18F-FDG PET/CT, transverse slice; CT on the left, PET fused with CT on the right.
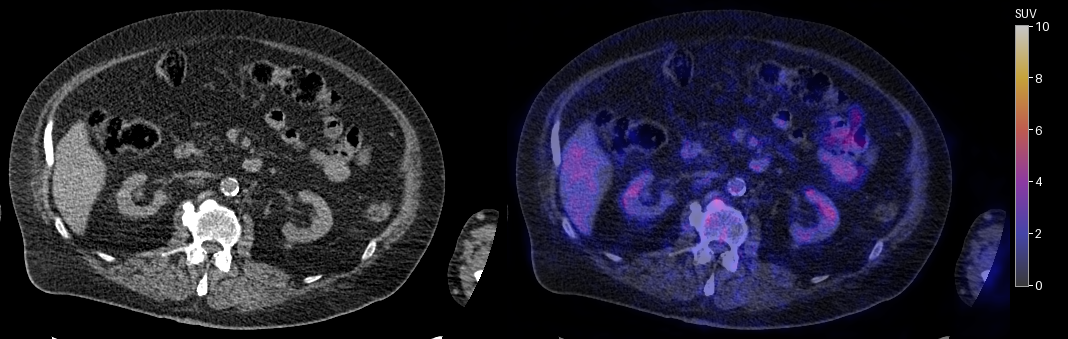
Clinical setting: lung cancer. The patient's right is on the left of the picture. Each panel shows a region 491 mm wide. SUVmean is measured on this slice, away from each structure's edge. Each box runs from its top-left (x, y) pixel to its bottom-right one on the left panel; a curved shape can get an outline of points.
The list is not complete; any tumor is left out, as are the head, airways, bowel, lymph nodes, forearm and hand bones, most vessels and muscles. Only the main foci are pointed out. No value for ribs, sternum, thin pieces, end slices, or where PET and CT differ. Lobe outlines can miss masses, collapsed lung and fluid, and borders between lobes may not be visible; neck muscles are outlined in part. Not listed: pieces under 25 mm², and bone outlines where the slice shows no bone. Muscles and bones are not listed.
The slice passes through the abdomen.
The left kidney is at (282, 191) to (331, 242), mean SUV 2.7. The right kidney is at (115, 172) to (167, 217), mean SUV 2.4. Liver, (52, 121) to (105, 233), mean SUV 2.4. Aorta (220, 177) to (238, 194): mean SUV 2.3. IVC: (194, 171) to (208, 177).